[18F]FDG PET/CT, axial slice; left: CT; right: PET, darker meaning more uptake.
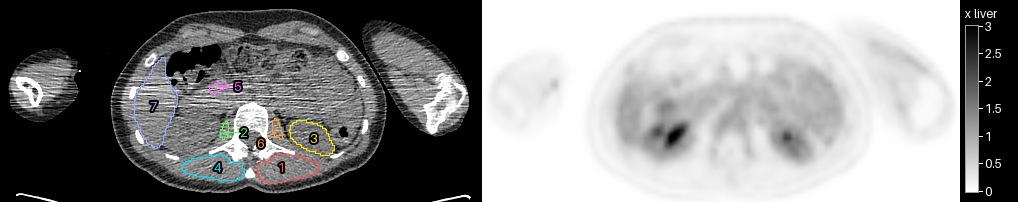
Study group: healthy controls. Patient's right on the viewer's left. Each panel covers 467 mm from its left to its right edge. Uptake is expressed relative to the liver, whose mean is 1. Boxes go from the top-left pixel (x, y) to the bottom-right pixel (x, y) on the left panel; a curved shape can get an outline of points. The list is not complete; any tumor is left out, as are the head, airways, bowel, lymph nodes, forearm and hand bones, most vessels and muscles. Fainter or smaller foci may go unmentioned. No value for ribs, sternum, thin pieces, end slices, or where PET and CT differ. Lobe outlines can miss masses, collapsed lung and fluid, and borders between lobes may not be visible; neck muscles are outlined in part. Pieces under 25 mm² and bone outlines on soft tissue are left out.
Abdomen.
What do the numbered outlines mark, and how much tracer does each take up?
1: left deep back muscles, mean uptake 0.2 times the liver's
2: right psoas
3: left kidney, mean uptake 1.4 times the liver's
4: right deep back muscles, mean uptake 0.2 times the liver's
5: pancreas
6: left psoas
7: liver, mean uptake on this slice 0.9 times the whole liver's mean
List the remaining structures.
Gallbladder: (166, 56) to (173, 69)
Right kidney: (164, 113) to (219, 151); mean uptake 1.7 times the liver's
Aorta: (257, 91) to (266, 101)
Left humerus: (424, 80) to (465, 132); mean uptake 0.1 times the liver's
Right humerus: (16, 76) to (42, 106); mean uptake 0.2 times the liver's
Vertebrae (parts of two levels): outline (249, 103) (258, 104) (267, 112) (267, 139) (293, 153) (272, 151) (270, 156) (263, 156) (262, 149) (254, 146) (263, 139) (262, 134) (253, 128) (238, 135) (245, 146) (239, 147) (236, 159) (225, 150) (209, 153) (232, 139) (237, 111) and (239, 151) to (247, 157) and (246, 169) to (253, 176); mean uptake 0.9 times the liver's
Right ribs: (145, 54) to (154, 65) and (129, 87) to (134, 97) and (135, 131) to (142, 142) and (166, 155) to (178, 159)
Left ribs: (337, 51) to (347, 60) and (359, 77) to (364, 85) and (362, 120) to (367, 133) and (331, 152) to (342, 157)
Increased uptake in or close to the left kidney lies at (302, 134) to (308, 139); peak uptake 2.2 times the liver's mean. On PET there is increased uptake at (184, 126) to (202, 146), in or next to the right kidney (peak above 3 times the liver's mean, the top of the scale).